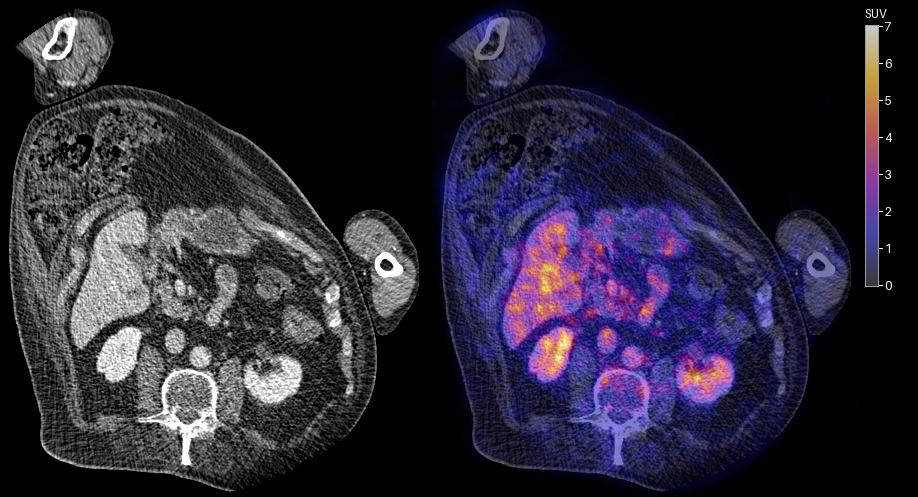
FDG PET/CT, axial slice; left: CT; right: fused PET/CT.
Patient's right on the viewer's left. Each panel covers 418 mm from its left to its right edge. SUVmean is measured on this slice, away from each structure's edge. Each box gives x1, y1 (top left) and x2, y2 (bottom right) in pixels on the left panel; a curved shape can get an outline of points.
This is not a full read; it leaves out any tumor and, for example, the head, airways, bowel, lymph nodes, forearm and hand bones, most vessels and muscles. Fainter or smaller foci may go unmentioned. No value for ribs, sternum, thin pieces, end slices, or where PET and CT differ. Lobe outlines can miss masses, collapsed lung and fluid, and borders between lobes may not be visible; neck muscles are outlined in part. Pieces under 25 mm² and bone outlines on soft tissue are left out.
Abdominal level.
The gallbladder is at x1=122 y1=245 x2=142 y2=267, SUVmean 3.4. Left kidney, x1=243 y1=356 x2=301 y2=402, SUVmean 3.3. The right kidney is at x1=97 y1=326 x2=141 y2=381, SUVmean 4.3. Liver x1=71 y1=209 x2=148 y2=347 and x1=156 y1=211 x2=179 y2=239: SUVmean 3.4. The pancreas is at x1=157 y1=280 x2=192 y2=318, SUVmean 2.1. Stomach x1=169 y1=209 x2=252 y2=253 and x1=166 y1=219 x2=175 y2=225: SUVmean 1.6. Aorta, x1=189 y1=345 x2=210 y2=367, SUVmean 2.7. The inferior vena cava is at x1=165 y1=328 x2=184 y2=353, SUVmean 3.1. Left deep back muscles x1=194 y1=436 x2=255 y2=473: SUVmean 0.6. Right deep back muscles x1=114 y1=428 x2=179 y2=464: SUVmean 0.7. The left psoas is at x1=220 y1=360 x2=241 y2=419, SUVmean 1.5. Right psoas, x1=136 y1=346 x2=162 y2=410, SUVmean 1.1. Left humerus x1=375 y1=252 x2=402 y2=277: SUVmean 0.7. Right humerus x1=42 y1=18 x2=76 y2=59: SUVmean 0.3. Vertebra, outline 180,370 197,371 211,379 215,387 215,415 223,424 211,435 203,429 190,438 187,464 183,461 183,434 178,427 174,429 158,421 139,420 163,410 162,386 171,373, SUVmean 2.0. The left ribs are at x1=327 y1=290 x2=338 y2=301 and x1=346 y1=386 x2=352 y2=393.
On PET there is increased uptake at x1=259 y1=373 x2=268 y2=382, in or next to the left kidney (peak above SUV 7, the top of the scale). Increased uptake in or close to the right kidney lies at x1=113 y1=340 x2=118 y2=349 and x1=121 y1=332 x2=137 y2=365; brightest of these: peak above SUV 7, the top of the scale.